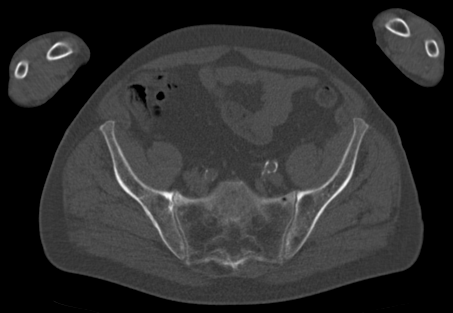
CT, axial slice, bone window.
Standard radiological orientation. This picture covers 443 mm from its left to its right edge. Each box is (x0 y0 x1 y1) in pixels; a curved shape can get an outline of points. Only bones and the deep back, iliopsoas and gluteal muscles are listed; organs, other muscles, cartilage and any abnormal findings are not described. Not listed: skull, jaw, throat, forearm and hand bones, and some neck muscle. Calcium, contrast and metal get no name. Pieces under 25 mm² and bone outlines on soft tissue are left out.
The slice passes through the pelvis.
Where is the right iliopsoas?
At (120 135 179 188).
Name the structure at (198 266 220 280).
Right deep back muscles.
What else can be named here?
Left gluteus medius: outline 382,146 391,150 396,164 396,180 385,216 373,222 358,220 336,231 317,234 318,224 369,182
Left gluteus minimus: outline 368,132 377,141 370,172 347,199 332,203 354,175 360,144
Left iliopsoas: (286 123 353 188)
Right gluteus minimus: outline 95,136 107,153 111,174 136,206 115,199 95,179 89,163 89,146
Right gluteus maximus: (68 223 191 282)
Right ilium: outline 111,120 114,121 114,137 133,171 149,186 173,192 174,220 184,243 177,256 163,242 143,207 124,191 115,177 111,152 100,129 101,124
Left ilium: outline 354,118 364,120 368,128 357,149 350,180 322,210 299,249 293,256 285,257 286,235 294,216 294,195 298,190 319,186 334,172 354,135
Left gluteus maximus: (283 226 388 279)
Left deep back muscles: (245 264 267 277)
Right gluteus medius: outline 78,147 87,150 88,172 93,185 109,200 145,218 151,226 150,231 135,232 123,226 84,219 69,209 64,172 69,156
Sacrum: (174 181 294 269)